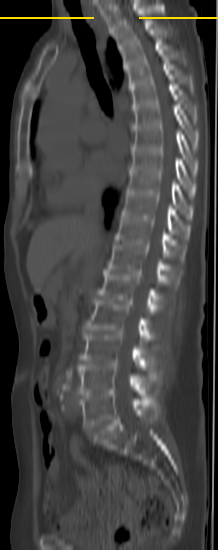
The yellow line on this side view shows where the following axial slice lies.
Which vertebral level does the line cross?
The slice is at T1.
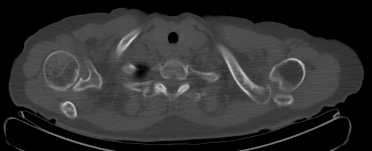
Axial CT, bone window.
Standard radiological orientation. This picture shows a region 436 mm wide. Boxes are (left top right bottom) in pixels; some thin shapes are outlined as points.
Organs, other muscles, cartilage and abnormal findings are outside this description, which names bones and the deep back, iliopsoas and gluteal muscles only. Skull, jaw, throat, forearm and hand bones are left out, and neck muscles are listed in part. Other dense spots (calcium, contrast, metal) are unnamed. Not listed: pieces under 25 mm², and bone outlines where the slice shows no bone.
On this slice:
T1 vertebra: (160 61 186 79)
Part of T2: (143 83 165 97) and (189 93 199 100)
Left 1st rib: (186 66 218 82)
Right 1st rib: (123 64 135 73) and (148 64 160 74)
Right 2nd rib: (126 80 154 91)
Left clavicle: outline 223,50 253,83 262,87 268,86 268,99 263,95 253,98 239,86
Right clavicle: outline 132,31 137,32 118,58 116,50 119,43
Left humerus: (270 57 305 92)
Right humerus: (44 51 79 91)
Left scapula: (269 84 292 104)
Right scapula: (70 65 102 91) and (60 100 76 117)
Left deep back muscles: (177 96 197 114)
Right deep back muscles: (144 95 166 114)